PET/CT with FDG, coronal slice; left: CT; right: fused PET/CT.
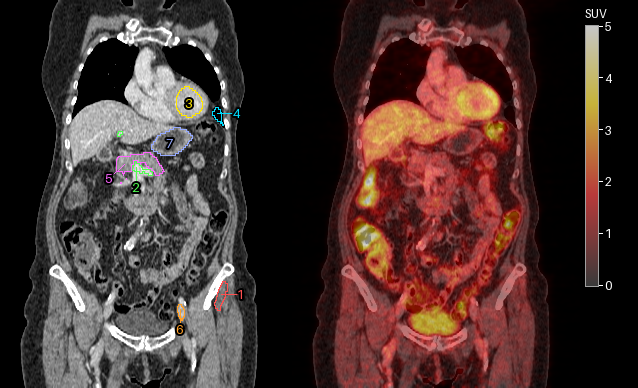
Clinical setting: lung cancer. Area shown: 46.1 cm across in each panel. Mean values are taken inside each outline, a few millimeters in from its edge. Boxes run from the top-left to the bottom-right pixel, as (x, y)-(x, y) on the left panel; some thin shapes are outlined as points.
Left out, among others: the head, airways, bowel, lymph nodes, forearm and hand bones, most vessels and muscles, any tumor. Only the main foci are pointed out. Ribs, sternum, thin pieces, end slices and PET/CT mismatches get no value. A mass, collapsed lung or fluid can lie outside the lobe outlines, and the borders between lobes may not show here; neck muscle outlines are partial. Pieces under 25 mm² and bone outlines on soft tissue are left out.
The plane lies in the front part of the trunk.
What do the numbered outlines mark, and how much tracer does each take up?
1: left gluteus minimus, SUVmean 1.0
2: portal and splenic vein
3: left ventricle, SUVmean 2.5
4: left lower lobe
5: pancreas, SUVmean 1.6
6: left external iliac or femoral vein
7: stomach, SUVmean 1.0
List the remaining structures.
Urinary bladder: (116, 309)-(167, 335); peak SUV 4.1 in this picture
Liver: (70, 99)-(172, 166); SUVmean 2.6
Right lower lobe: (71, 107)-(81, 117)
Right middle lobe: (74, 77)-(127, 106); SUVmean 0.4
Left upper lobe: (165, 45)-(220, 100); SUVmean 0.4
Right upper lobe: (79, 39)-(136, 80); SUVmean 0.4
Myocardium: (160, 81)-(208, 121); SUVmean 3.0
Right atrium: (123, 79)-(148, 115); SUVmean 1.7
Right ventricle: (145, 97)-(174, 123); SUVmean 2.1
Aorta: (134, 49)-(154, 95) and (140, 217)-(143, 224); SUVmean 1.8
Left external iliac artery: (178, 296)-(184, 305)
Right common iliac artery: (123, 234)-(136, 250)
Right external iliac artery: (106, 292)-(114, 303)
Right external iliac or femoral vein: (104, 302)-(112, 318)
Main pulmonary artery: (155, 66)-(174, 87); SUVmean 1.7
Left gluteus medius: (225, 294)-(234, 310)
Right gluteus medius: (49, 291)-(58, 316)
Right gluteus minimus: (56, 279)-(70, 316); SUVmean 0.9
Left iliopsoas: (188, 276)-(215, 346); SUVmean 0.9
Right iliopsoas: (74, 283)-(100, 350); SUVmean 1.0
Left ilium: outline (225, 262) (232, 264) (233, 271) (223, 277) (217, 291) (211, 298) (210, 305) (208, 308) (203, 308) (207, 292); SUVmean 1.1
Left pubic bone: (145, 328)-(175, 351); SUVmean 1.3
Right ilium: outline (52, 264) (58, 264) (70, 279) (82, 300) (84, 310) (79, 310) (75, 306) (73, 298) (63, 281) (49, 273); SUVmean 1.1
Right pubic bone: outline (104, 324) (113, 324) (128, 336) (142, 337) (142, 350) (134, 350) (117, 336) (111, 335); SUVmean 1.4
Right clavicle: (127, 21)-(138, 31); SUVmean 1.1
Sternum: (131, 28)-(169, 44)
Right ribs: (99, 37)-(105, 40) and (87, 49)-(91, 53) and (78, 64)-(82, 70) and (73, 81)-(76, 87) and (71, 97)-(75, 104) and (66, 114)-(70, 123) and (65, 139)-(68, 147) and (65, 159)-(70, 168)
Left ribs: (189, 41)-(194, 46) and (205, 54)-(210, 61) and (214, 67)-(218, 72) and (220, 81)-(224, 89) and (222, 97)-(225, 106) and (224, 118)-(227, 128) and (225, 146)-(227, 155) and (221, 169)-(225, 175)
There is also increased uptake at (65, 225)-(84, 246), (73, 174)-(80, 186) and (71, 195)-(79, 203) (brightest of these: peak above SUV 5, the top of the scale), outside the named organs.